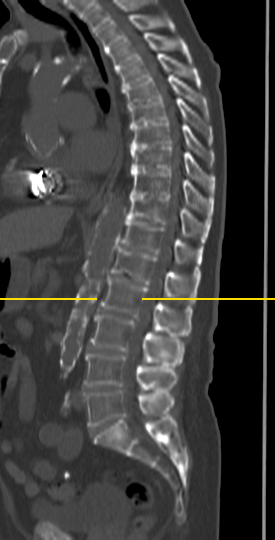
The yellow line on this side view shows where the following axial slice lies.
The slice is at L2.
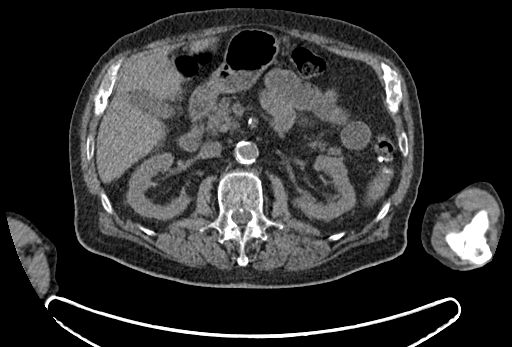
CT, axial slice, soft-tissue window.
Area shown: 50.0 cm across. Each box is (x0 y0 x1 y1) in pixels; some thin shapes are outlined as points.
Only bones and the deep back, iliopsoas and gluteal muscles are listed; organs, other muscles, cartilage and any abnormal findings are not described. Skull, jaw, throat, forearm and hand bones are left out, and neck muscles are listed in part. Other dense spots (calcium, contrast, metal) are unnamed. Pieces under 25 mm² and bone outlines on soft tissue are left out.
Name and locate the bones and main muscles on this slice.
The part of L1 is at (238 229 257 265) and (228 229 239 237). L2 vertebra at (200 172 282 242). The left 10th rib is at (398 132 407 154). Left 11th rib: (377 203 388 219). The left 12th rib is at (331 232 344 239). The right 9th rib is at (97 89 111 111). The right 10th rib is at (87 137 93 157). The right 11th rib is at (101 194 110 211). Right 12th rib: (140 227 153 233). The left humerus is at (447 211 489 252). Left deep back muscles: (252 229 320 268). The right deep back muscles are at (161 234 234 266). Left psoas: (272 178 288 216). Right psoas at (197 180 211 214).